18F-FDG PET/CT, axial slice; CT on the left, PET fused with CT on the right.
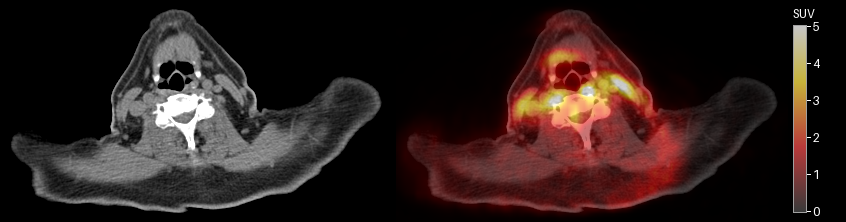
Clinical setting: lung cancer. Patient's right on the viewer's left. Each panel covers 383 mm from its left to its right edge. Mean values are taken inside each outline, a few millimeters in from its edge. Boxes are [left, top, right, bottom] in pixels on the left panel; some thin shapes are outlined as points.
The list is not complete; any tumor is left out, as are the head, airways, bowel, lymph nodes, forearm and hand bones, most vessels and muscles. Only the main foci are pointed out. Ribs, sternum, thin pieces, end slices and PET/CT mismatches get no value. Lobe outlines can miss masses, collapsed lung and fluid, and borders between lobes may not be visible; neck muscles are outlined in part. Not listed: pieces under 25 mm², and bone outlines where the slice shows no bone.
Middle of the neck.
Outlined structures:
Left deep back muscles (part): [205, 144, 212, 154]
Right deep back muscles (part): [164, 147, 176, 158]
Cervical vertebrae (parts of two levels): [154, 93, 210, 114] and outline 204,101 209,108 202,109 196,115 192,132 193,149 188,149 188,141 182,130 170,121 159,120 156,112 160,110 164,113 166,109 172,113 170,117 174,122 187,124 196,115 197,105 and [197, 107, 213, 120] and [156, 119, 173, 128]; SUVmean 2.7
Focal uptake in the middle of the neck, left of the midline, in front of the spine, at [206, 76, 236, 96]: peak above SUV 5, the top of the scale. There is a focus of increased uptake in the middle of the neck, near the midline, next to the spine (peak above SUV 5, the top of the scale), at [184, 85, 199, 97]. Focal uptake in the middle of the neck, right of the midline, next to the spine, at [145, 92, 168, 108]: peak above SUV 5, the top of the scale. A focus of increased uptake lies in the middle of the neck, far right of the midline, at [124, 100, 131, 110]; peak SUV 3.8 in this picture. At the edge of a vertebra, degenerative change or muscle can take up FDG; infection, inflammation or a tumor can look the same.